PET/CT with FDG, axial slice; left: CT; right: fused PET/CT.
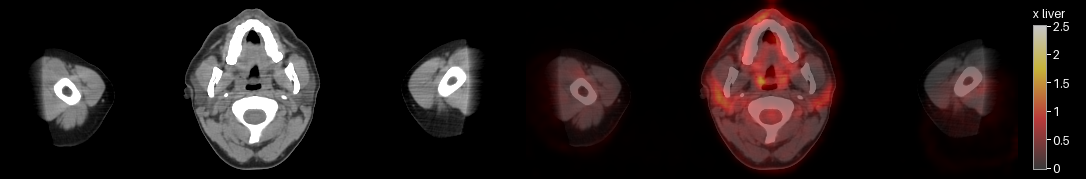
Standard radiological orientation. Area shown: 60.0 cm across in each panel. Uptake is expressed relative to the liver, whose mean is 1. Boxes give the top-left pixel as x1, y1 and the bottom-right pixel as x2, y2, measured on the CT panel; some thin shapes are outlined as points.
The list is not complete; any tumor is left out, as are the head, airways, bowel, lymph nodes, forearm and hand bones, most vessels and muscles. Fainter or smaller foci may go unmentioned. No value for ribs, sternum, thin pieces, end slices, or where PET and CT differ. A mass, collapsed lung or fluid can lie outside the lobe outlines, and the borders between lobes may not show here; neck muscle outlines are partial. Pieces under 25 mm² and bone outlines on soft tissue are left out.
Level of the upper cervical spine.
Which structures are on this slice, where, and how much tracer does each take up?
Left humerus x1=438 y1=67 x2=465 y2=95: mean uptake 0.3 times the liver's. Right humerus x1=55 y1=78 x2=79 y2=104: mean uptake 0.2 times the liver's. Cervical vertebrae (parts of two levels), x1=232 y1=97 x2=276 y2=142 and x1=232 y1=101 x2=238 y2=107, mean uptake 0.3 times the liver's.
Focal uptake at the level of the upper neck, right of the midline, in front of the spine, at x1=243 y1=78 x2=247 y2=82: peak uptake 1.5 times the liver's mean.